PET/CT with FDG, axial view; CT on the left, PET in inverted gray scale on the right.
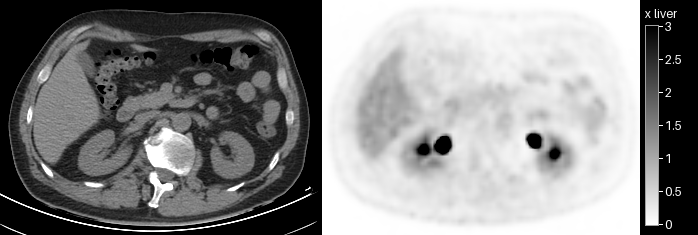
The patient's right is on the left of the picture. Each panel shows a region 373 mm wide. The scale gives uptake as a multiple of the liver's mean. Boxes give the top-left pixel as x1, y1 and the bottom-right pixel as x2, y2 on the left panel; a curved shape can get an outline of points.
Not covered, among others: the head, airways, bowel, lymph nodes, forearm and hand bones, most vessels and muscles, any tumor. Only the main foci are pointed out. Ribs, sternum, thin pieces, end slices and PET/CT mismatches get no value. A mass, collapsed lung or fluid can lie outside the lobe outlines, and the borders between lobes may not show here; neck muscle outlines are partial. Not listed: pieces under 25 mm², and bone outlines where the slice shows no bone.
The slice passes through the abdomen.
Gallbladder: x1=77 y1=52 x2=91 y2=71. Left kidney, x1=210 y1=131 x2=254 y2=177, about 1.1 x liver. The right kidney is at x1=78 y1=130 x2=131 y2=175, about 1.4 x liver. The liver is at x1=33 y1=41 x2=99 y2=162 and x1=133 y1=45 x2=147 y2=51, mean uptake on this slice 1.0 times the whole liver's mean. The pancreas is at x1=133 y1=91 x2=168 y2=108, about 0.6 x liver. Aorta x1=172 y1=112 x2=191 y2=130: about 0.7 x liver. IVC at x1=136 y1=111 x2=156 y2=122. Left paraspinal muscles, x1=162 y1=191 x2=222 y2=215, about 0.3 x liver. Right paraspinal muscles x1=78 y1=180 x2=149 y2=205: about 0.3 x liver. The left psoas muscle is at x1=189 y1=171 x2=194 y2=181. Right psoas muscle at x1=135 y1=150 x2=143 y2=164. Vertebrae (parts of two levels) at x1=164 y1=129 x2=188 y2=142 and outline 148,146 151,148 159,146 160,156 169,164 177,169 187,168 188,170 180,174 166,167 154,166 148,157 146,149 and outline 152,177 156,178 162,185 168,183 172,187 160,194 155,207 149,205 155,191 155,187 151,182. Right ribs at x1=38 y1=71 x2=45 y2=81 and x1=27 y1=108 x2=31 y2=122 and x1=41 y1=164 x2=51 y2=176 and x1=85 y1=182 x2=102 y2=186. Left ribs: x1=286 y1=113 x2=292 y2=124 and x1=269 y1=154 x2=278 y2=169 and x1=228 y1=184 x2=243 y2=191.
Increased uptake in or close to the left kidney lies at x1=204 y1=133 x2=219 y2=148 and x1=226 y1=145 x2=239 y2=160; highest among them: peak above the display maximum of 3 x liver. On PET there is increased uptake at x1=93 y1=139 x2=109 y2=155 and x1=111 y1=136 x2=129 y2=154, in or next to the right kidney (brightest of these: peak above the display maximum of 3 x liver).